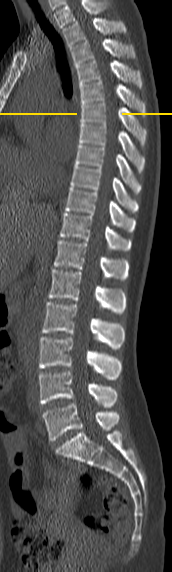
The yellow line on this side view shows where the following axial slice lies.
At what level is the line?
The line crosses the T6 vertebral body.
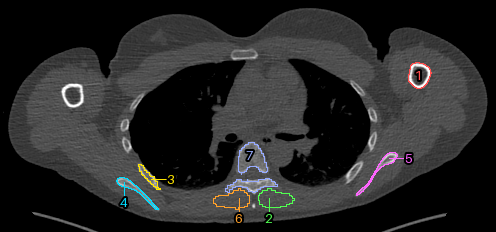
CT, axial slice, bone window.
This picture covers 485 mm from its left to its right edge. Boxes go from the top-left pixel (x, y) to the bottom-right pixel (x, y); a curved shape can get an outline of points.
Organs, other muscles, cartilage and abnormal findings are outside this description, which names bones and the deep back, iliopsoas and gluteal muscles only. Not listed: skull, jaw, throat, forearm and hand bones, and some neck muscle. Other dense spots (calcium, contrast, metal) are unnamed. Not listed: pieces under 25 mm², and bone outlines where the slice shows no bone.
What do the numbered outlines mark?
1: left humerus
2: left deep back muscles
3: right 6th rib
4: right scapula
5: left scapula
6: right deep back muscles
7: T6 vertebra
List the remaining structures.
Left 3rd rib: (350, 81) to (364, 95)
Left 4th rib: (369, 108) to (377, 121)
Left 5th rib: (369, 131) to (375, 151)
Left 6th rib: (345, 162) to (361, 183)
Right 3rd rib: (130, 93) to (143, 110)
Right 4th rib: (121, 119) to (127, 130)
Right 5th rib: (122, 138) to (130, 152)
Sternum: (230, 49) to (257, 59)
Right humerus: (61, 83) to (84, 107)